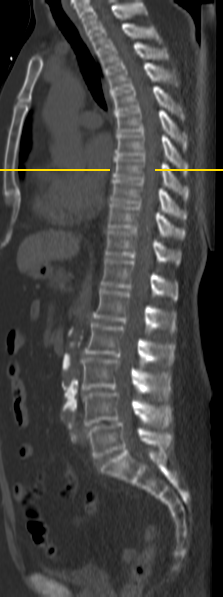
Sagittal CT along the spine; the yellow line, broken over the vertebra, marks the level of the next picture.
Level: T8.
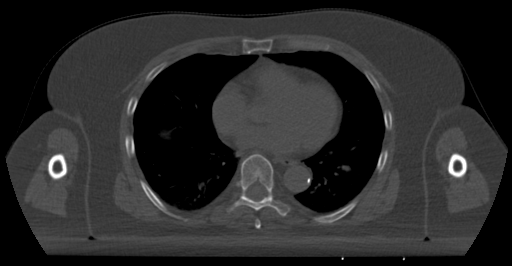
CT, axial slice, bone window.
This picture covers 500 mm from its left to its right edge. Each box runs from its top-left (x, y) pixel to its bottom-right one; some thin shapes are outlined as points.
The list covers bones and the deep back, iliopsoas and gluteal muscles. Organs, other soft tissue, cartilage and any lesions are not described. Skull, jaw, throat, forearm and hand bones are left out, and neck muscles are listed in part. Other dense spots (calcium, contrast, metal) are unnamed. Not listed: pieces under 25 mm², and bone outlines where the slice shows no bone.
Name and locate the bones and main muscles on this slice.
The part of T7 is at (255, 218) to (259, 228). T8: outline (251, 155) (263, 156) (270, 163) (273, 169) (271, 196) (288, 207) (283, 216) (268, 205) (257, 209) (238, 205) (226, 211) (226, 207) (243, 194) (241, 164). The left rib 5 is at (366, 72) to (380, 91). Left rib 6: (385, 112) to (391, 129). The left rib 7 is at (377, 152) to (387, 172). Left rib 8 at (314, 203) to (354, 222). Right rib 5 at (146, 64) to (165, 80). Right rib 6: (127, 98) to (136, 115). Right rib 7: (126, 136) to (134, 157). Right rib 8: (141, 181) to (187, 220). The sternum is at (244, 39) to (272, 52). Left humerus at (447, 153) to (466, 177). The right humerus is at (48, 153) to (67, 179). Left paraspinal muscles: (261, 209) to (299, 228). Right paraspinal muscles at (214, 207) to (251, 228).